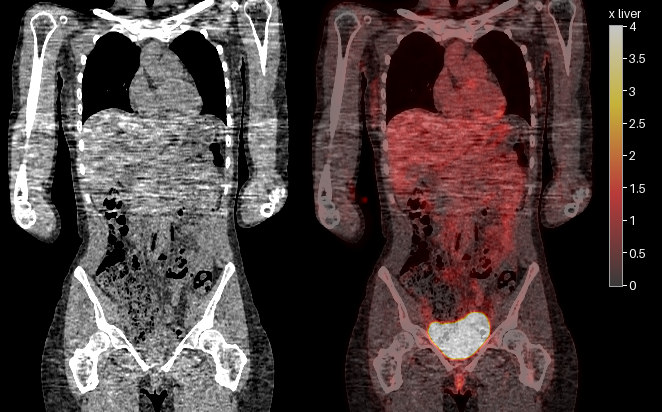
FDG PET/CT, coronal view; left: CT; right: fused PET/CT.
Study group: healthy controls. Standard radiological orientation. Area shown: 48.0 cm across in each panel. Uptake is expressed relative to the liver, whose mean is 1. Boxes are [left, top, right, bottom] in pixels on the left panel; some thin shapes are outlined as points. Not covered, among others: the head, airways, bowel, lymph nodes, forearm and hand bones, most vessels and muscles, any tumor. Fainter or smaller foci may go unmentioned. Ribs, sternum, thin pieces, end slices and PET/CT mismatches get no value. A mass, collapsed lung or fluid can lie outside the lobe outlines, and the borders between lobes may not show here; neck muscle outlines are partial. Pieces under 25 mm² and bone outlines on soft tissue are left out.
The plane lies in the front part of the trunk.
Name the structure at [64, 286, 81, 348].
Right gluteus medius, mean uptake 0.2 times the liver's.
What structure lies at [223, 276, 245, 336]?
Left gluteus medius, mean uptake 0.2 times the liver's.
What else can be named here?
Right ribs: [110, 25, 121, 31] and [93, 35, 97, 43] and [81, 54, 85, 64] and [77, 72, 81, 81] and [77, 88, 80, 99] and [78, 104, 81, 112] and [77, 120, 81, 129] and [79, 139, 81, 149] and [79, 163, 83, 172] and [86, 194, 89, 201]
Left lower lobe: [201, 87, 226, 124]; mean uptake 0.2 times the liver's
Left scapula: [232, 1, 237, 9]
Right scapula: [60, 16, 66, 22]
Right gluteus minimus: [80, 284, 92, 329]; mean uptake 0.2 times the liver's
Liver: [82, 110, 183, 210]; mean uptake on this slice 1.0 times the whole liver's mean
Right upper lobe: [86, 34, 139, 72]; mean uptake 0.2 times the liver's
Gallbladder: [114, 176, 117, 181]
Pancreas: [132, 166, 157, 198] and [167, 151, 181, 169]; mean uptake 0.8 times the liver's
Right middle lobe: [82, 69, 133, 113]; mean uptake 0.2 times the liver's
Right common iliac artery: [153, 248, 161, 260]
Right humerus: outline 38,12 50,13 55,22 55,28 48,37 44,48 36,106 26,147 26,200 31,209 27,213 21,213 15,209 13,195 26,143 26,106 34,58 34,35 31,28 31,19; mean uptake 0.2 times the liver's
Left iliopsoas: outline 220,274 219,285 209,303 205,306 199,319 195,323 190,323 186,313 188,293 191,293 198,301 211,289; mean uptake 0.3 times the liver's
Left thyroid lobe: [153, 0, 160, 5]
Right iliopsoas: outline 90,283 94,284 116,304 119,312 118,323 109,323 106,319 103,308; mean uptake 0.3 times the liver's
Right iliac or femoral vein: [120, 312, 124, 323]
Left upper lobe: [170, 34, 223, 100]; mean uptake 0.2 times the liver's
Right hip bone: outline 78,265 85,273 86,281 102,309 104,319 107,323 118,327 132,346 133,351 146,365 147,370 141,370 132,352 124,346 115,348 109,334 105,330 98,329 94,305 80,280 74,276 74,270; mean uptake 0.5 times the liver's
Left ribs: [180, 25, 189, 31] and [201, 29, 207, 37] and [216, 45, 222, 53] and [222, 62, 226, 69] and [225, 78, 228, 87] and [225, 95, 229, 105] and [227, 114, 231, 124] and [225, 135, 229, 146] and [225, 157, 229, 166] and [225, 186, 226, 193]
Left iliac or femoral vein: [185, 315, 189, 326]
Left clavicle: outline 205,0 211,0 212,2 200,11 188,15 185,20 172,30 164,31 161,28 163,19 187,12 196,4; mean uptake 0.5 times the liver's
Left humerus: [243, 0, 270, 74] and [276, 186, 283, 197]; mean uptake 0.2 times the liver's
Main pulmonary artery: [160, 53, 179, 77]; mean uptake 0.8 times the liver's
Stomach: [175, 119, 214, 160]; mean uptake 0.8 times the liver's
Right lower lobe: outline 98,107 103,107 104,109 100,110 99,112 92,113 90,116 87,117 85,121 82,122 82,113 85,113 87,110 94,110
Urinary bladder: [134, 334, 176, 354]; peak above 4 times the liver's mean, the top of the scale
Sternum: [134, 23, 168, 40]
Right clavicle: outline 95,9 104,10 119,19 137,19 140,22 140,28 137,33 131,33 119,22 108,20 95,14 93,12; mean uptake 0.5 times the liver's
Left ventricle: [170, 85, 196, 116]; mean uptake 0.9 times the liver's
Left femur: [199, 328, 245, 390]; mean uptake 0.3 times the liver's
Right femur: [69, 330, 109, 393]; mean uptake 0.3 times the liver's
Right iliac artery: [119, 306, 123, 313]
Left hip bone: outline 227,262 231,262 234,269 224,283 214,306 212,326 205,327 199,331 193,348 183,346 179,350 174,356 174,361 169,371 162,370 161,368 164,364 175,354 181,340 202,319 211,298 220,285; mean uptake 0.5 times the liver's
Right atrium: [128, 70, 153, 109]; mean uptake 0.8 times the liver's
Myocardium: outline 169,78 185,79 198,89 201,107 198,115 191,121 177,121 167,112 164,105 163,88; mean uptake 1.0 times the liver's
Right thyroid lobe: [137, 0, 146, 8]
Aorta: [142, 50, 160, 84] and [158, 217, 169, 244]; mean uptake 0.8 times the liver's
Left gluteus minimus: outline 225,287 228,290 228,295 226,296 226,304 224,305 222,316 224,323 228,325 233,334 231,339 227,336 216,316 216,306; mean uptake 0.2 times the liver's
Right ventricle: [142, 88, 176, 125]; mean uptake 0.9 times the liver's
Increased uptake in or close to the urinary bladder lies at [123, 312, 185, 358]; peak above 4 times the liver's mean, the top of the scale. The bladder's uptake reaches beyond its CT outline.